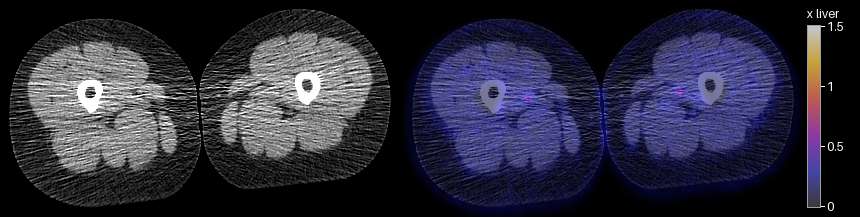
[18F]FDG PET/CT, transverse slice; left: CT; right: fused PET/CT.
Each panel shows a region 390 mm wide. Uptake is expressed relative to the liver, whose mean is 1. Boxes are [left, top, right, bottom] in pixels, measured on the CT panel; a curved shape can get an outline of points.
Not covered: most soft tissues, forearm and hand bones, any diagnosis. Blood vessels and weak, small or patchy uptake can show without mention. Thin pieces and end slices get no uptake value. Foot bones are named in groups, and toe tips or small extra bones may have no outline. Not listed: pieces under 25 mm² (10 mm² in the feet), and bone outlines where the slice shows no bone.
Thighs.
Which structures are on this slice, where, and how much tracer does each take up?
Anatomy and uptake:
- Left femur: [294, 71, 320, 104]; about 0.1 x liver
- Right femur: [77, 79, 102, 112]; about 0.1 x liver